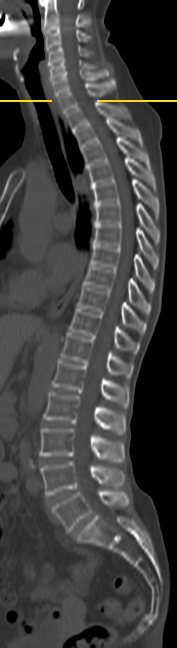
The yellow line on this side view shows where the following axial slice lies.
The line crosses the C7 vertebral body.
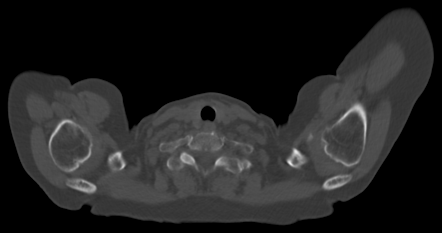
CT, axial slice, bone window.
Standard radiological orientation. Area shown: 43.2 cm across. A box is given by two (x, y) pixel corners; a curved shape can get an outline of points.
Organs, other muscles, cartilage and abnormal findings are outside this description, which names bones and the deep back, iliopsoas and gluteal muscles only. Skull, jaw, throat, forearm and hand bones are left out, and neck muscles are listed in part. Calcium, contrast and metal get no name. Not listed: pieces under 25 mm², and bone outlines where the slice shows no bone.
[{"structure": "C7 vertebra", "location": "(187, 132)-(223, 151) and (186, 159)-(194, 165)"}, {"structure": "part of T1", "location": "(215, 156)-(242, 174) and (167, 152)-(194, 169)"}, {"structure": "left 1st rib", "location": "(240, 160)-(251, 168) and (247, 146)-(252, 152)"}, {"structure": "right 1st rib", "location": "(160, 142)-(165, 151)"}, {"structure": "left clavicle", "location": "(287, 149)-(307, 167)"}, {"structure": "right clavicle", "location": "(107, 152)-(125, 169)"}, {"structure": "left humerus", "location": "(321, 101)-(366, 167)"}, {"structure": "right humerus", "location": "(48, 118)-(93, 172)"}, {"structure": "left scapula", "location": "(323, 173)-(350, 189) and (307, 134)-(312, 140)"}, {"structure": "right scapula", "location": "(67, 178)-(95, 193)"}, {"structure": "left deep back muscles", "location": "(209, 173)-(235, 195)"}, {"structure": "right deep back muscles", "location": "(172, 170)-(197, 192)"}]